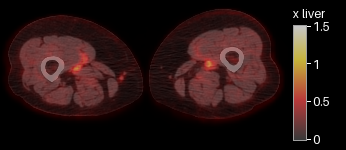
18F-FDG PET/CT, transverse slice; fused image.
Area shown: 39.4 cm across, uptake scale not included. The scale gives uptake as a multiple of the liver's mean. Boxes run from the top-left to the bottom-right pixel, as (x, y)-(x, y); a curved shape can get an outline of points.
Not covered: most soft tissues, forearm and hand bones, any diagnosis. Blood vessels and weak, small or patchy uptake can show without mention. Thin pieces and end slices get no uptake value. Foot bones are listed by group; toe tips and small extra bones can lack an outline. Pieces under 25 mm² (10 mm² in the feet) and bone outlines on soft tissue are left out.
Thighs.
Anatomy and uptake:
Left femur: (220, 47)-(243, 71); mean uptake 0.2 times the liver's
Right femur: (41, 56)-(63, 81); mean uptake 0.2 times the liver's